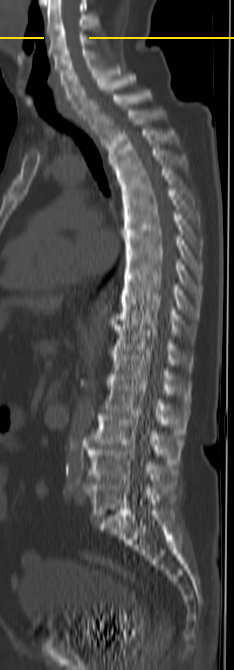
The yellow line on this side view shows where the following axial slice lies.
The line crosses the C3 vertebral body.
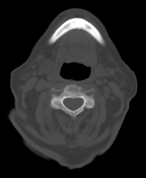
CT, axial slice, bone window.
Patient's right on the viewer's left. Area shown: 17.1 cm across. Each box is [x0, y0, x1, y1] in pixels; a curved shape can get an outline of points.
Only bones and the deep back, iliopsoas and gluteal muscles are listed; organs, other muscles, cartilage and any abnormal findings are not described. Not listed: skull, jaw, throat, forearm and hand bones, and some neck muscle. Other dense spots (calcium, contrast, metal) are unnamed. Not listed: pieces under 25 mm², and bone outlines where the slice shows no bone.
C3 vertebra: [51, 85, 94, 117].